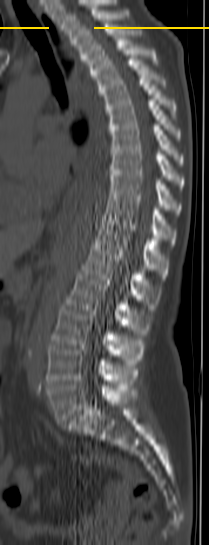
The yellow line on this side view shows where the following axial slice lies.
The slice is at T2.
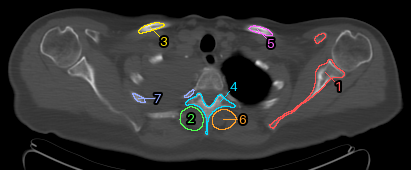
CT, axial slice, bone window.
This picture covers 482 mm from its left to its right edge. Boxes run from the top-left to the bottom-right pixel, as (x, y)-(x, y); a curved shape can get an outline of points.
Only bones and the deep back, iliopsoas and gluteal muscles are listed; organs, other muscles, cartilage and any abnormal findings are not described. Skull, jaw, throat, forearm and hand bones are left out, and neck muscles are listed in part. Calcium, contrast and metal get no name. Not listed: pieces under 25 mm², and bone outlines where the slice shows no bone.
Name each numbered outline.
1: left scapula
2: right deep back muscles
3: right clavicle
4: T3 vertebra
5: left clavicle
6: left deep back muscles
7: right 3rd rib
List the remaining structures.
T2 vertebra: (196, 70)-(222, 89)
Left 1st rib: (255, 60)-(267, 69)
Left 2nd rib: (273, 80)-(282, 89)
Left 3rd rib: (262, 99)-(276, 108) and (224, 92)-(239, 105)
Right 1st rib: (150, 53)-(162, 64)
Right 2nd rib: (131, 74)-(143, 84)
Right 4th rib: (148, 111)-(177, 118)
Left humerus: (331, 30)-(372, 71)
Right humerus: (40, 27)-(81, 68)
Right scapula: outline (82, 55) (95, 66) (97, 85) (103, 95) (113, 107) (123, 111) (139, 125) (137, 130) (123, 114) (108, 107) (83, 78) (68, 72) (67, 69) and (86, 29)-(98, 42)